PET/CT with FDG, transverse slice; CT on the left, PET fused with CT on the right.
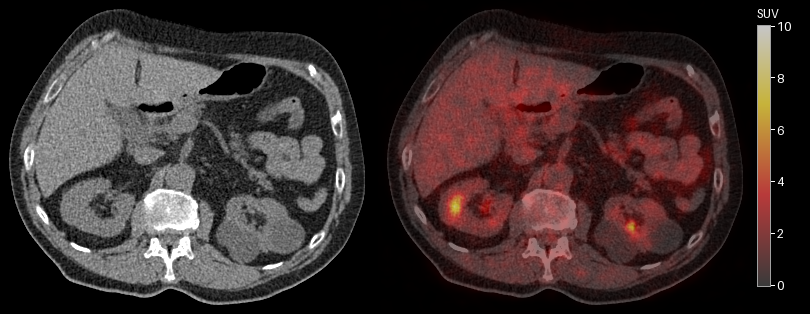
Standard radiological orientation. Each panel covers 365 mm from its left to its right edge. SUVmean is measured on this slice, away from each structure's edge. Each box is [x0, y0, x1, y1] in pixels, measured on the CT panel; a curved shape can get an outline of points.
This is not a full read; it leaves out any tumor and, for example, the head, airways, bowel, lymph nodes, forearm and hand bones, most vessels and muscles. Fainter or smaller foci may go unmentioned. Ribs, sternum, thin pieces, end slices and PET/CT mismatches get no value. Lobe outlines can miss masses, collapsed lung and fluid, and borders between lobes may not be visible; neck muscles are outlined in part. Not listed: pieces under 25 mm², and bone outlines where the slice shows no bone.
The slice passes through the abdomen.
Gallbladder [107, 107, 136, 130]: SUVmean about 2.1. The left kidney is at [224, 194, 293, 254], SUVmean about 1.5. The right kidney is at [60, 178, 134, 237], SUVmean about 2.8. Liver, [35, 44, 219, 195], SUVmean about 1.8. The pancreas is at outline 193,104 203,105 200,115 184,118 175,124 176,138 167,138 153,130 155,125 169,121 181,108 and outline 230,133 239,134 240,144 246,153 246,164 265,173 271,189 266,189 254,178 250,178 247,168 235,158 235,150 230,146 233,138, SUVmean about 1.3. The stomach is at [166, 61, 268, 109], SUVmean about 0.6. The aorta is at [166, 164, 194, 187], SUVmean about 1.5. Inferior vena cava, [135, 147, 162, 164], SUVmean about 2.1. The portal and splenic vein is at [175, 118, 197, 132]. Left deep back muscles [178, 250, 249, 287]: SUVmean about 1.0. The right deep back muscles are at [89, 251, 163, 281], SUVmean about 1.1. Left psoas at [200, 202, 211, 237]. Right psoas: [132, 210, 142, 235]. The vertebrae (parts of two levels) are at [144, 190, 199, 229] and [180, 236, 192, 258] and [144, 238, 157, 257] and outline 158,245 165,250 166,257 169,259 172,258 175,248 182,248 183,255 178,255 171,259 172,278 166,277 166,259 160,255 155,255, SUVmean about 1.7. The right ribs are at [46, 81, 60, 100] and [24, 145, 32, 167] and [36, 205, 46, 223] and [70, 242, 88, 250]. Left ribs: [332, 113, 342, 135] and [337, 168, 343, 189] and [310, 231, 323, 247] and [264, 262, 282, 267].
On PET there is increased uptake at [248, 222, 257, 233], in or next to the left kidney (peak SUV 6.8 in this picture). On PET there is increased uptake at [71, 194, 84, 217], in or next to the right kidney (peak SUV 7.9 in this picture).